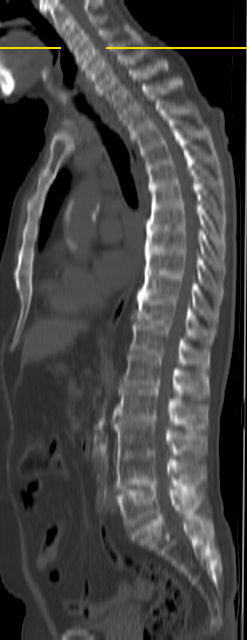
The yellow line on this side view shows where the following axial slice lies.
The slice is at C4.
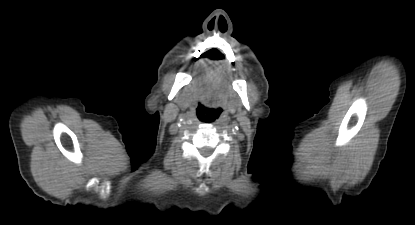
Axial CT, soft-tissue window.
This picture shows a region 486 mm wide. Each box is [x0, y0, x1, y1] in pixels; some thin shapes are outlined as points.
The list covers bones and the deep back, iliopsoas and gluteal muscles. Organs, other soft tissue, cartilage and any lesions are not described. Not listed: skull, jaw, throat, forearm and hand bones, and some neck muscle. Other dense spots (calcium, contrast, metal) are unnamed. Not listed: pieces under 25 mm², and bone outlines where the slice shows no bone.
On this slice:
Part of C3: [200, 124, 210, 127]
C4: [183, 129, 230, 146] and [221, 145, 228, 152]
Part of C5: outline 193,141 198,145 195,149 203,158 209,157 219,146 226,145 211,160 208,173 199,174 200,163 196,156 183,155 183,143 192,145
Left humerus: [337, 98, 367, 144]
Right humerus: [53, 122, 80, 162]
Left paraspinal muscles (part): [211, 165, 225, 181]
Right paraspinal muscles (part): [176, 164, 194, 180]